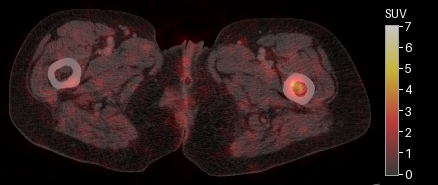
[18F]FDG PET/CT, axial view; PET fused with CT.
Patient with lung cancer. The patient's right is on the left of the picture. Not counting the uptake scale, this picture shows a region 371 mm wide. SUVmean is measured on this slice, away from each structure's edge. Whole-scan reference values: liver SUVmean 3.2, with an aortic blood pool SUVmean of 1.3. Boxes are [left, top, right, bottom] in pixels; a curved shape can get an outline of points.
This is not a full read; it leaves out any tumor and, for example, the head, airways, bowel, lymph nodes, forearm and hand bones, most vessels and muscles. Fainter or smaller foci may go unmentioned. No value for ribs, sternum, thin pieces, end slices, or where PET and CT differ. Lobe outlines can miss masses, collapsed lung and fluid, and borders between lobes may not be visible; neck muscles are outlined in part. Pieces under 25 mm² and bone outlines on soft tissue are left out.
Upper thighs.
Structures:
- Left gluteus maximus: [234, 113, 327, 155]; SUVmean about 0.6
- Right gluteus maximus: [54, 104, 133, 146]; SUVmean about 0.6
- Left femur: [283, 73, 314, 104]; SUVmean about 2.3
- Right femur: [48, 58, 80, 88]; SUVmean about 0.7